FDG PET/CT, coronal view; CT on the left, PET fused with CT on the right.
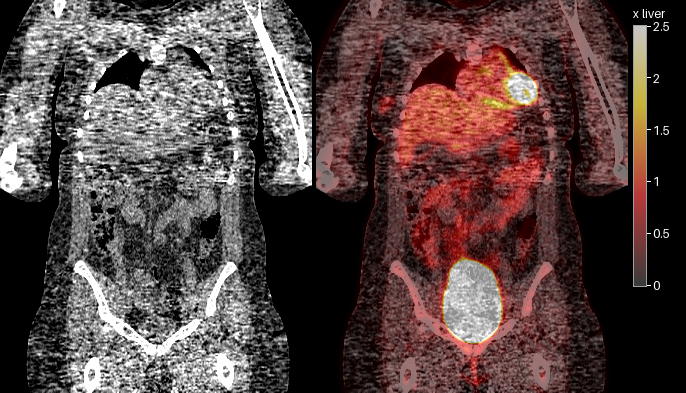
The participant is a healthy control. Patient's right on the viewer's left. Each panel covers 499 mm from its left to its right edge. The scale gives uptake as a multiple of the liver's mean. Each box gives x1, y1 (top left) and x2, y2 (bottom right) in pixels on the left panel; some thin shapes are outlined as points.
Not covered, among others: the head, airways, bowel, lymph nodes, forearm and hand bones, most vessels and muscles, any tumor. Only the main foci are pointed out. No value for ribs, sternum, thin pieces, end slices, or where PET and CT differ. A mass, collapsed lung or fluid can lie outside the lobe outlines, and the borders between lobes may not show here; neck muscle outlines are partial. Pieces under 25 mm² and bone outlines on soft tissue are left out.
The plane lies in the front part of the trunk.
Urinary bladder, x1=136 y1=314 x2=174 y2=341, peak above 2.5 times the liver's mean, the top of the scale. The gallbladder is at x1=100 y1=151 x2=118 y2=165, mean uptake 0.5 times the liver's. Liver, x1=82 y1=87 x2=198 y2=175, mean uptake on this slice 1.0 times the whole liver's mean. Right middle lobe, x1=95 y1=65 x2=144 y2=90, mean uptake 0.3 times the liver's. Left upper lobe: outline 185,50 193,51 209,71 206,71 205,69 202,69 200,66 198,66. Right upper lobe at x1=117 y1=54 x2=145 y2=66. The pancreas is at x1=149 y1=145 x2=176 y2=157. The stomach is at x1=175 y1=120 x2=203 y2=150, mean uptake 0.6 times the liver's. Myocardium, x1=185 y1=78 x2=220 y2=108, peak above 2.5 times the liver's mean, the top of the scale. Right atrium at x1=143 y1=72 x2=152 y2=86. The left ventricle is at x1=196 y1=87 x2=215 y2=103, above 2.5 times the liver's mean, the top of the scale. Right ventricle x1=146 y1=60 x2=201 y2=109: mean uptake 1.1 times the liver's. The left iliac artery is at x1=181 y1=282 x2=184 y2=294. Right iliac artery at x1=126 y1=286 x2=130 y2=292. Left external iliac or femoral vein: x1=181 y1=296 x2=187 y2=314. The right iliac vein is at x1=126 y1=293 x2=131 y2=310. The left gluteus medius is at x1=223 y1=274 x2=246 y2=323, mean uptake 0.2 times the liver's. The right gluteus medius is at x1=66 y1=280 x2=83 y2=333, mean uptake 0.2 times the liver's. Left gluteus minimus, x1=216 y1=280 x2=229 y2=311 and x1=223 y1=314 x2=229 y2=326, mean uptake 0.2 times the liver's. Right gluteus minimus x1=82 y1=277 x2=95 y2=317: mean uptake 0.2 times the liver's. The left iliopsoas is at x1=183 y1=261 x2=224 y2=316 and x1=207 y1=328 x2=221 y2=355, mean uptake 0.3 times the liver's. The right iliopsoas is at x1=90 y1=264 x2=126 y2=316 and x1=99 y1=343 x2=104 y2=351, mean uptake 0.3 times the liver's. The left ilium, acetabulum and pubic bone are at outline 228,261 232,261 235,269 221,282 213,302 215,308 211,316 202,317 199,325 189,335 176,339 164,354 157,354 157,345 165,343 176,336 192,318 204,316 209,295 218,283, mean uptake 0.6 times the liver's. Right ilium, acetabulum and pubic bone, outline 79,260 84,262 92,274 109,311 115,317 121,318 124,323 128,324 132,332 141,340 154,345 154,354 147,354 137,342 122,336 106,320 99,316 98,302 93,287 81,273 77,273 74,269 76,261, mean uptake 0.6 times the liver's. Left femur, x1=216 y1=353 x2=232 y2=388, mean uptake 0.3 times the liver's. Right femur x1=83 y1=356 x2=100 y2=392 and x1=102 y1=324 x2=110 y2=333: mean uptake 0.3 times the liver's. Left humerus, outline 243,0 259,0 263,27 276,51 288,87 301,114 306,142 304,162 309,169 308,174 302,178 297,174 299,163 297,138 257,32 244,8, mean uptake 0.2 times the liver's. Right humerus, x1=0 y1=139 x2=18 y2=179 and x1=54 y1=0 x2=64 y2=17, mean uptake 0.2 times the liver's. Sternum: x1=150 y1=43 x2=165 y2=64. The right ribs are at x1=118 y1=50 x2=125 y2=55 and x1=101 y1=67 x2=104 y2=72 and x1=91 y1=82 x2=95 y2=88 and x1=85 y1=95 x2=89 y2=102 and x1=83 y1=110 x2=87 y2=118 and x1=77 y1=128 x2=81 y2=135 and x1=77 y1=151 x2=81 y2=162. Left ribs: x1=195 y1=47 x2=199 y2=52 and x1=209 y1=65 x2=213 y2=71 and x1=218 y1=81 x2=221 y2=86 and x1=223 y1=97 x2=227 y2=105 and x1=228 y1=111 x2=232 y2=119 and x1=232 y1=129 x2=236 y2=135 and x1=235 y1=150 x2=237 y2=159 and x1=228 y1=175 x2=234 y2=184.
On PET there is increased uptake at x1=127 y1=260 x2=184 y2=342, in or next to the urinary bladder (peak above 2.5 times the liver's mean, the top of the scale). The bladder's area of uptake on PET is larger than its outline on the CT.